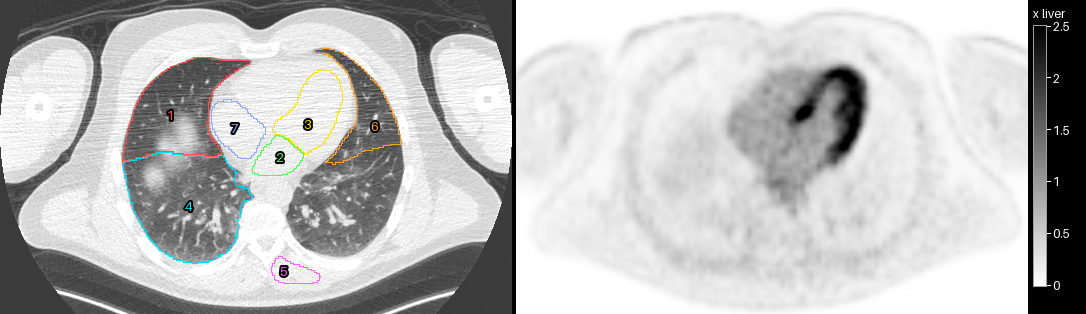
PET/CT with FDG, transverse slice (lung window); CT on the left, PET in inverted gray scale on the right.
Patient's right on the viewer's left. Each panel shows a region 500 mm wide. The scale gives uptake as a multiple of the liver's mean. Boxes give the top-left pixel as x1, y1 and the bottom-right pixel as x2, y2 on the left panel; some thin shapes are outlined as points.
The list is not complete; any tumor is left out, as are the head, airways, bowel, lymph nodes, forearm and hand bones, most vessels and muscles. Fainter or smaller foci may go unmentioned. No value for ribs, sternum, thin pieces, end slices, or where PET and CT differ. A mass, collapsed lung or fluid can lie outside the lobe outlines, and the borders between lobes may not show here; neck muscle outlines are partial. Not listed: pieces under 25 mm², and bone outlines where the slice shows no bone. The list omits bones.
Chest.
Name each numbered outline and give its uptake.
1: right middle lobe, mean uptake 0.2 times the liver's
2: left atrium, mean uptake 0.9 times the liver's
3: left ventricle, mean uptake 1.4 times the liver's
4: right lower lobe, mean uptake 0.3 times the liver's
5: left deep back muscles, mean uptake 0.4 times the liver's
6: left upper lobe, mean uptake 0.2 times the liver's
7: right atrium, mean uptake 0.9 times the liver's
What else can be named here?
Left lower lobe: x1=287 y1=145 x2=403 y2=257; mean uptake 0.3 times the liver's
Myocardium: outline 318,61 333,61 347,72 353,102 344,134 336,146 323,157 309,158 306,157 309,152 326,142 341,109 343,90 334,72 325,68 312,72 300,87 296,103 274,121 271,129 268,121 295,76; mean uptake 2.0 times the liver's
Right ventricle: x1=234 y1=61 x2=310 y2=123; mean uptake 0.8 times the liver's
Aorta: x1=265 y1=181 x2=292 y2=207; mean uptake 0.9 times the liver's
Right deep back muscles: x1=218 y1=258 x2=260 y2=285; mean uptake 0.4 times the liver's